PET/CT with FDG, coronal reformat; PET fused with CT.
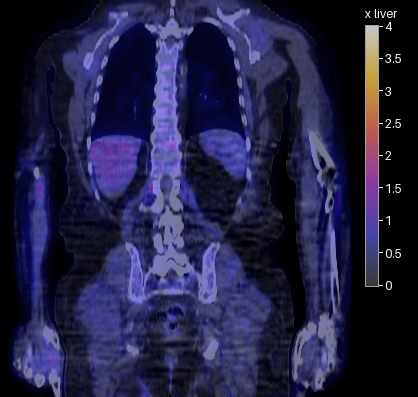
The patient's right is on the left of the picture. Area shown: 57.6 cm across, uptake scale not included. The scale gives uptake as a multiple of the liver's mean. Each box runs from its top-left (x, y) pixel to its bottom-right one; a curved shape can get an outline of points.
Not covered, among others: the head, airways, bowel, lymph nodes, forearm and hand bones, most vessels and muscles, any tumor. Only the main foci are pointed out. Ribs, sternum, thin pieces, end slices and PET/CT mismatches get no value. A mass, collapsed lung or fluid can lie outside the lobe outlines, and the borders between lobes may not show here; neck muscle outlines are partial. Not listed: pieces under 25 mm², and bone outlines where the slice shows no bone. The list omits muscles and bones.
The plane lies in the back part of the trunk.
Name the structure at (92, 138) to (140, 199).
Liver, here 1.0 times the whole liver's mean.
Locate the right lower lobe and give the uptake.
At (91, 56) to (154, 140); mean uptake 0.3 times the liver's.
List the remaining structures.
Spleen: (199, 128) to (246, 180); mean uptake 0.8 times the liver's
Left upper lobe: (186, 22) to (235, 77); mean uptake 0.2 times the liver's
Aorta: (179, 63) to (188, 99)
Right upper lobe: (108, 25) to (154, 68); mean uptake 0.3 times the liver's
Left lower lobe: (185, 53) to (244, 137); mean uptake 0.4 times the liver's